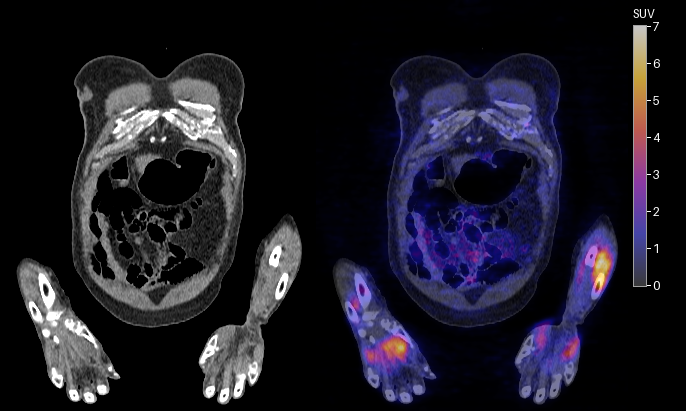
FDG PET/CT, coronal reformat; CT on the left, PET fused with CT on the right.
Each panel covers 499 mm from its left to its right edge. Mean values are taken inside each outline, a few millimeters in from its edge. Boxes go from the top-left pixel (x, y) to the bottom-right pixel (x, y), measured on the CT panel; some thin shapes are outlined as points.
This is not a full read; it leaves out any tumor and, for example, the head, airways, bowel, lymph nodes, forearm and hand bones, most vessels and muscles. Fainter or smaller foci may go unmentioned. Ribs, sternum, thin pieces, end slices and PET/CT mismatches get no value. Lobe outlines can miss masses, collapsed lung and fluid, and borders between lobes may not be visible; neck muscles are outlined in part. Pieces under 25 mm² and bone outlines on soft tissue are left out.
The plane lies in the front part of the trunk.
[{"structure": "liver", "location": "(134, 152) to (158, 172)"}, {"structure": "stomach", "location": "(136, 146) to (215, 204)", "uptake": "SUVmean 0.2"}]
Increased uptake in or next to an elbow, forearm or hand covers (277, 251) to (293, 288) (peak SUV 6.9 in this picture). Focal uptake in or next to an elbow, forearm or hand, at (67, 338) to (89, 356): peak SUV 6.3 in this picture. A focus of increased uptake lies in or next to an elbow, forearm or hand, at (250, 351) to (253, 354); peak SUV 4.3 in this picture.